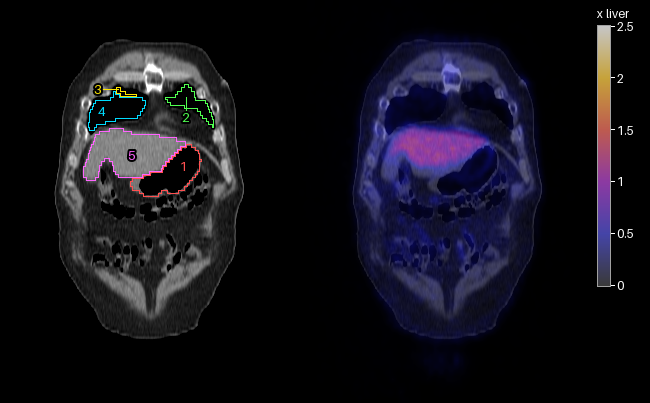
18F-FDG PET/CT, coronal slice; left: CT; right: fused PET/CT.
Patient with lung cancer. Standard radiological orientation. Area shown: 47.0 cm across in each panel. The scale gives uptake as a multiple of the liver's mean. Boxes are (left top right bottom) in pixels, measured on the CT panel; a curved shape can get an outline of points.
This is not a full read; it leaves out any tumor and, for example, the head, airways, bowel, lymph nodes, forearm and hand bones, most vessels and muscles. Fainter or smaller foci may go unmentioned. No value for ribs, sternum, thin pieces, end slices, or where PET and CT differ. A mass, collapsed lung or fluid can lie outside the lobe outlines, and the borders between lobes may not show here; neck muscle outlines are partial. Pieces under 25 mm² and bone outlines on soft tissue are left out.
The plane lies in the front part of the trunk.
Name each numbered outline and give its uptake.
1: stomach, mean uptake 0.2 times the liver's
2: left upper lobe
3: right upper lobe
4: right middle lobe, mean uptake 0.1 times the liver's
5: liver, mean uptake on this slice 0.8 times the whole liver's mean
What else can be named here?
Sternum: (143 59 163 93)
Right ribs: (96 87 101 93) and (82 100 90 108) and (77 122 87 136)
Left rib: (211 103 218 111)